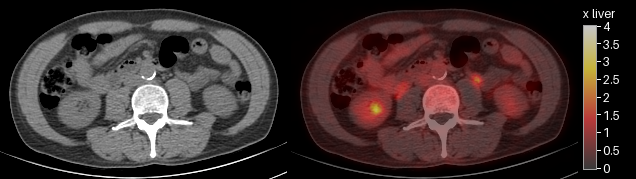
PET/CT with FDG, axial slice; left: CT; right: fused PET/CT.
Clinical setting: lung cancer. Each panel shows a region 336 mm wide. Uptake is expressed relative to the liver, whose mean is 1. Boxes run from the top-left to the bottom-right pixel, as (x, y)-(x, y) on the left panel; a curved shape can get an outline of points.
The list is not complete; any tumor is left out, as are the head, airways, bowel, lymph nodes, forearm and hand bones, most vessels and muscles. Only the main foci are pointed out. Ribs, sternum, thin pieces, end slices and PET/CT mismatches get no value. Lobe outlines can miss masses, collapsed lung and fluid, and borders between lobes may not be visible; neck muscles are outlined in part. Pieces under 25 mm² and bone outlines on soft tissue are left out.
Abdomen.
Left kidney at (203, 85)-(234, 115). Right kidney (57, 92)-(100, 128): mean uptake 1.2 times the liver's. The aorta is at (139, 68)-(155, 79). Inferior vena cava at (125, 74)-(140, 84). Left deep back muscles (158, 125)-(206, 156): mean uptake 0.4 times the liver's. Right deep back muscles, (94, 130)-(148, 160), mean uptake 0.4 times the liver's. Left psoas, (166, 79)-(190, 115), mean uptake 0.3 times the liver's. Right psoas (106, 88)-(128, 119): mean uptake 0.4 times the liver's. Vertebra outline (145, 85) (155, 85) (163, 89) (167, 97) (167, 118) (190, 123) (164, 123) (159, 127) (154, 135) (154, 156) (151, 156) (149, 135) (136, 123) (113, 129) (133, 117) (132, 97) (138, 88): mean uptake 1.1 times the liver's.
On PET there is increased uptake at (80, 103)-(89, 113), in or next to the right kidney (peak uptake 3.1 times the liver's mean).